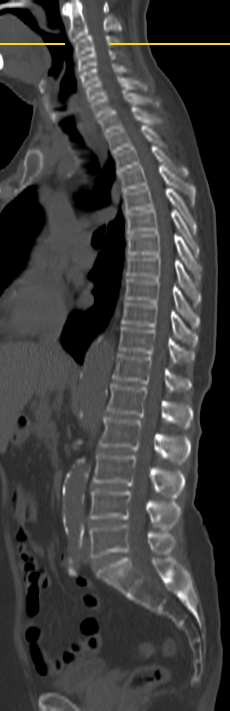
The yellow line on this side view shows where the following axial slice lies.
The line crosses the C3 vertebral body.
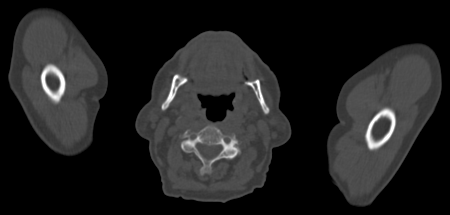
CT, axial slice, bone window.
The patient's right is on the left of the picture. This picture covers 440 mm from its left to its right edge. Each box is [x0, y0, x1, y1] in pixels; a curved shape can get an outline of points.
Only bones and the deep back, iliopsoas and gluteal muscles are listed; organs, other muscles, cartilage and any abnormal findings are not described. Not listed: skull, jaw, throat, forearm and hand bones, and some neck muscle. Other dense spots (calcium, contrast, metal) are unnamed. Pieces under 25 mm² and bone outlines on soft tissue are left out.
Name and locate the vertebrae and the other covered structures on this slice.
Structures:
C3 vertebra: [181, 126, 240, 174]
Left humerus: [364, 107, 395, 152]
Right humerus: [41, 64, 65, 104]